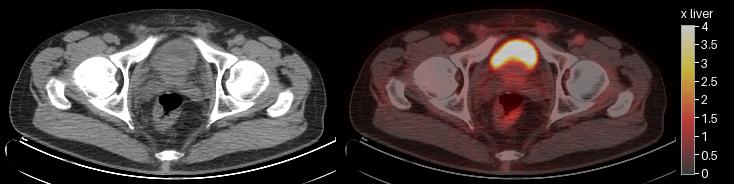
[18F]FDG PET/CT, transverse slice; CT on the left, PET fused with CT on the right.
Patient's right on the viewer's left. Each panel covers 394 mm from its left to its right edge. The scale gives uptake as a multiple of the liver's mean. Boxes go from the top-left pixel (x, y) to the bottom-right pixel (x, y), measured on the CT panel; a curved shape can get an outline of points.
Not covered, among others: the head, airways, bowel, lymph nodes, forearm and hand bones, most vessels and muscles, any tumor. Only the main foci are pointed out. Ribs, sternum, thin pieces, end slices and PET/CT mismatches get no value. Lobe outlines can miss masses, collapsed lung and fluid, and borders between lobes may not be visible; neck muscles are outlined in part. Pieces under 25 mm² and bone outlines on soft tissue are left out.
The slice passes through the pelvis.
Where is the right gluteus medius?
At (34, 74) to (46, 96).
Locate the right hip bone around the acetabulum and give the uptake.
Outline (150, 38) (153, 40) (148, 44) (148, 53) (127, 72) (125, 102) (130, 126) (121, 118) (96, 107) (90, 100) (108, 94) (123, 76) (122, 71) (109, 57) (134, 49); mean uptake 0.4 times the liver's.
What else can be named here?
Left hip bone around the acetabulum: outline (202, 44) (237, 59) (235, 66) (224, 70) (222, 84) (251, 103) (242, 111) (210, 123) (216, 102) (217, 71) (204, 57); mean uptake 0.3 times the liver's
Left iliopsoas: (237, 41) to (269, 58); mean uptake 0.3 times the liver's
Coccyx or lowest sacrum: (158, 151) to (180, 159)
Left femoral vein: (227, 40) to (234, 45)
Right femoral vein: (113, 37) to (119, 44)
Right femur: (73, 57) to (117, 98) and (47, 79) to (68, 108); mean uptake 0.3 times the liver's
Right femoral artery: (103, 34) to (113, 42)
Right gluteus maximus: (38, 108) to (148, 162); mean uptake 0.3 times the liver's
Left femoral artery: (234, 35) to (244, 44)
Right iliopsoas: (76, 37) to (106, 52); mean uptake 0.3 times the liver's
Urinary bladder: (150, 39) to (197, 75); peak above 4 times the liver's mean, the top of the scale
Left femur: (226, 60) to (268, 101) and (269, 92) to (291, 115); mean uptake 0.1 times the liver's
Left gluteus maximus: (188, 116) to (301, 161); mean uptake 0.2 times the liver's